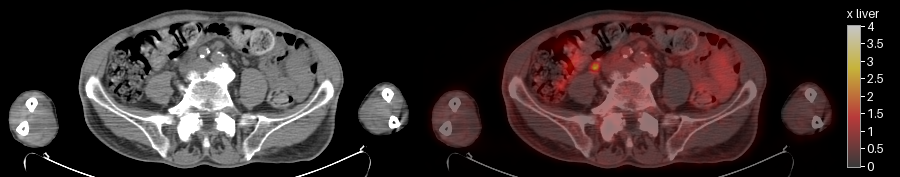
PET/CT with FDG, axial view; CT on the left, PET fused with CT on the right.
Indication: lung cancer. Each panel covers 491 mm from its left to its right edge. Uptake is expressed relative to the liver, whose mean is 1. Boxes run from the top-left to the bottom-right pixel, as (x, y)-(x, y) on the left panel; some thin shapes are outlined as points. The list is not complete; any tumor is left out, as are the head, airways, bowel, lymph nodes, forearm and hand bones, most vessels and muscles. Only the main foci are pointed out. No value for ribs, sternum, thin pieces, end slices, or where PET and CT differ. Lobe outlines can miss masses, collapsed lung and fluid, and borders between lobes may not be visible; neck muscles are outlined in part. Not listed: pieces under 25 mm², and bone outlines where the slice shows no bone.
Pelvic level.
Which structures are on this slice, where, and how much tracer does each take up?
The left common iliac artery is at (211, 51)-(226, 63). Right common iliac artery: (199, 47)-(208, 57). Left iliac vein at (196, 61)-(210, 70). The right iliac vein is at (180, 61)-(197, 73). The left paraspinal muscles are at (212, 138)-(240, 162), about 0.4 x liver. Right paraspinal muscles, (171, 137)-(202, 164), about 0.4 x liver. Left gluteus medius, (265, 108)-(324, 148), about 0.3 x liver. The right gluteus medius is at outline (97, 105) (137, 128) (144, 135) (146, 143) (139, 143) (112, 130) (96, 112), about 0.3 x liver. Left psoas muscle, (239, 69)-(265, 105), about 0.3 x liver. Left iliacus muscle at outline (302, 103) (305, 104) (299, 110) (287, 116) (275, 118) (268, 115) (270, 112) (282, 112). Right psoas muscle, (145, 73)-(171, 102), about 0.4 x liver. The right iliacus muscle is at (123, 107)-(144, 113). Left iliac bone, outline (325, 81) (331, 84) (332, 95) (324, 104) (271, 132) (250, 158) (245, 157) (244, 141) (255, 129) (260, 117) (280, 119) (295, 114) (313, 99), about 0.5 x liver. Right iliac bone, outline (93, 76) (97, 78) (106, 96) (121, 110) (138, 117) (157, 118) (160, 131) (168, 142) (164, 156) (152, 146) (148, 137) (137, 126) (88, 96) (86, 85), about 0.5 x liver. The sacrum is at (179, 116)-(194, 137) and (158, 116)-(172, 123) and (221, 117)-(234, 131) and (241, 115)-(255, 124). Vertebra (169, 80)-(232, 114) and (185, 120)-(196, 137) and (218, 121)-(229, 132): about 0.7 x liver.